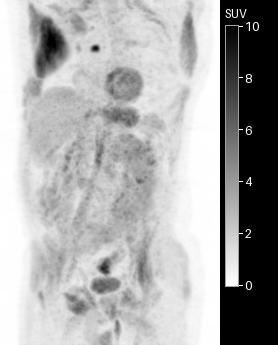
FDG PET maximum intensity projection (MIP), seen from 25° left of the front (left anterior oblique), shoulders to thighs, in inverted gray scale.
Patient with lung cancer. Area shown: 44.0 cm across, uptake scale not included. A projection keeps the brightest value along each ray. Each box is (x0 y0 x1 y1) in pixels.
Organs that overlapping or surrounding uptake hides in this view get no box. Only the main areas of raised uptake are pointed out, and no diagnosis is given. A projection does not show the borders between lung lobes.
[{"structure": "heart", "location": "(70 58 145 107)", "uptake": "peak SUV 6.7 in this picture"}, {"structure": "liver", "location": "(27 87 117 179)", "uptake": "projected value about SUV 2.5"}, {"structure": "stomach", "location": "(72 102 142 147)", "uptake": "peak SUV 6.7 in this picture"}, {"structure": "spleen", "location": "(132 110 168 134)", "uptake": "projected value about SUV 2.4"}, {"structure": "left kidney", "location": "(120 133 162 194)", "uptake": "peak SUV 6.3 in this picture"}, {"structure": "right kidney", "location": "(51 131 90 192)", "uptake": "peak SUV 5.4 in this picture"}, {"structure": "urinary bladder", "location": "(85 262 125 302)", "uptake": "peak SUV 8.6 in this picture"}]
Increased uptake at the level of the chest, 15 cm right of the midline covers (27 4 71 79) (peak over SUV 10, where the scale ends). There is a focus of increased uptake in the chest, right of the midline (peak SUV 9.6 in this picture), at (88 43 101 53). An area of increased uptake lies over the left iliopsoas, covering (135 248 148 287); peak SUV 6.3 in this picture. An area of increased uptake lies at the level of the chest, 16 cm left of the midline, covering (179 10 197 75); peak SUV 6.0 in this picture. Increased uptake in the lower neck, right of the midline covers (63 0 92 15) (peak SUV 4.8 in this picture). A focus of increased uptake lies in the chest, right of the midline, at (67 12 87 36); peak SUV 4.7 in this picture.
Further increased uptake at (127 145 146 162) and (64 293 78 303) (highest among them: peak SUV 5.9 in this picture) lies outside the named organs, though on this projection it may overlap them. There is also increased uptake at (68 299 89 315), (94 137 105 168), (101 257 112 266) and (121 292 131 303) on this projection (highest among them: peak SUV 7.6 in this picture).